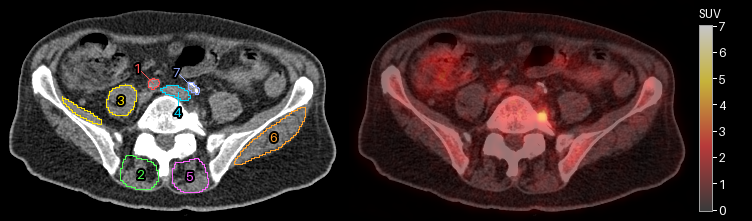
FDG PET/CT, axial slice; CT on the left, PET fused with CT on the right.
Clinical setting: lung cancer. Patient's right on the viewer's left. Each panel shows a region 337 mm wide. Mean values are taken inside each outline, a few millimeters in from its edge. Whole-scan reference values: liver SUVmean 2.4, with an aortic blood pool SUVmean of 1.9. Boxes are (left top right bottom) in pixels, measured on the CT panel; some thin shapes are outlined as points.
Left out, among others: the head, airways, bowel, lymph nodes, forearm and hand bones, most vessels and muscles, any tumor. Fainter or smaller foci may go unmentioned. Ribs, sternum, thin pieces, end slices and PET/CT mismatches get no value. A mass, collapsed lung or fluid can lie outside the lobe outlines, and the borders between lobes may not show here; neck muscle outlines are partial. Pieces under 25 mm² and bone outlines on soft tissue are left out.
Pelvic level.
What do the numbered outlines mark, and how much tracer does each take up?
1: right common iliac artery
2: right deep back muscles, SUVmean about 0.6
3: right psoas and iliacus, SUVmean about 0.7
4: left iliac vein
5: left deep back muscles, SUVmean about 0.8
6: left gluteus medius, SUVmean about 0.8
7: left common iliac artery
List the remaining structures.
Right common iliac vein: (137 90 151 103)
Right gluteus medius: outline 42,99 90,139 97,151 96,160 58,134 40,106; SUVmean about 0.7
Left psoas: (209 91 239 120); SUVmean about 0.9
Left iliacus: outline 288,95 287,101 278,112 256,126 244,130 228,129 231,125 247,121 255,113 276,104; SUVmean about 0.8
Left ilium: outline 302,76 313,87 310,98 249,138 215,183 209,162 219,155 223,141 234,133 254,130 275,116 288,103 294,84; SUVmean about 1.8
Right ilium: outline 40,65 50,70 54,92 72,113 107,131 113,142 113,152 119,158 113,174 103,166 102,156 83,128 56,104 37,90 35,92 32,73; SUVmean about 1.6
Sacrum: (206 135 224 152) and (114 133 121 141)
Vertebra: (139 96 202 134) and outline 149,141 166,153 174,149 177,141 184,141 193,151 182,158 169,158 167,174 159,175 159,161 137,152; SUVmean about 2.1 outside the focus
Focal uptake at the edge of the spine, at (191 114 195 118): peak SUV 4.2 in this picture. At the edge of a vertebra, degenerative change or muscle can take up FDG; infection, inflammation or a tumor can look the same.